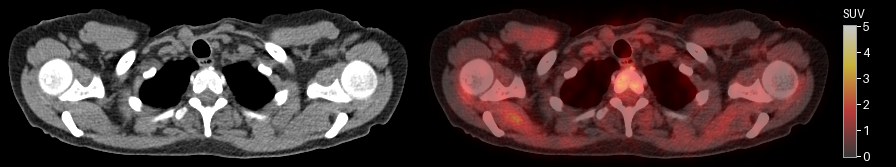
FDG PET/CT, axial view; left: CT; right: fused PET/CT.
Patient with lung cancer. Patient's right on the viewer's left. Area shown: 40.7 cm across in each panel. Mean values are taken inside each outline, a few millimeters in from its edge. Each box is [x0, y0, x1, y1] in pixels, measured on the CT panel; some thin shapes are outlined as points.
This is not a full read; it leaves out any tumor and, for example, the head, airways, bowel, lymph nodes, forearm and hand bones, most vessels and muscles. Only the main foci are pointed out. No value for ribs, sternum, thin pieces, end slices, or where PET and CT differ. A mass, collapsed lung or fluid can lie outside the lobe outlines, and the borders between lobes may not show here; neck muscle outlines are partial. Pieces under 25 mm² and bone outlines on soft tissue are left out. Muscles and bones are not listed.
Lower neck and top of the chest.
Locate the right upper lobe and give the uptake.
At [141, 59, 195, 105]; SUVmean 0.4.
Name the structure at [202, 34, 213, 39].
Left thyroid lobe.
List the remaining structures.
Left upper lobe: [225, 63, 272, 107]; SUVmean 0.4
Right thyroid lobe: [187, 35, 201, 45]